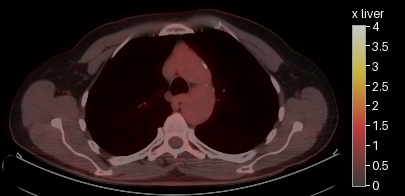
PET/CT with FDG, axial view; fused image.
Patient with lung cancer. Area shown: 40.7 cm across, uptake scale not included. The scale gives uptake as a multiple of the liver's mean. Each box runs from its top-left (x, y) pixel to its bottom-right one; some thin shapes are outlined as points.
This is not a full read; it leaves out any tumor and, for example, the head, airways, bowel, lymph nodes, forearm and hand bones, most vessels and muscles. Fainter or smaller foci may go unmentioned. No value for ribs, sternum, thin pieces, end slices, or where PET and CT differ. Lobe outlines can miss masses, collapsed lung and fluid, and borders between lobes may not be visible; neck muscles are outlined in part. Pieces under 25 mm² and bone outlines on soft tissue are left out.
The slice passes through the chest.
| Structure | Location | Uptake |
|---|---|---|
| left lower lobe | (196, 113) to (271, 152) | mean uptake 0.2 times the liver's |
| right lower lobe | outline (156, 127) (154, 138) (146, 146) (127, 155) (118, 155) (103, 147) (141, 138) | - |
| left upper lobe | (184, 30) to (278, 123) | mean uptake 0.1 times the liver's |
| right upper lobe | (87, 36) to (173, 146) | mean uptake 0.2 times the liver's |
| aorta | (178, 54) to (215, 124) | mean uptake 0.7 times the liver's |
| left deep back muscles | (179, 154) to (205, 170) | mean uptake 0.3 times the liver's |
| right deep back muscles | (147, 154) to (171, 169) | mean uptake 0.3 times the liver's |
| left scapula | outline (295, 122) (299, 122) (302, 126) (290, 137) (283, 149) (262, 157) (256, 163) (251, 175) (239, 175) (237, 170) (239, 167) (281, 148) (286, 143) | - |
| right scapula | outline (55, 118) (61, 121) (66, 142) (75, 151) (88, 157) (100, 167) (111, 169) (111, 175) (95, 175) (91, 164) (64, 143) (60, 132) (51, 124) | - |
| sternum | (160, 23) to (192, 34) | - |
| vertebrae (parts of two levels) | (164, 114) to (188, 131) and outline (166, 133) (184, 133) (190, 147) (202, 153) (204, 157) (200, 158) (183, 150) (177, 153) (165, 151) (149, 159) (149, 154) (164, 142) | - |
| right ribs | (113, 39) to (128, 56) and (82, 92) to (87, 106) and (80, 120) to (85, 130) and outline (159, 129) (162, 132) (161, 142) (146, 155) (121, 164) (111, 164) (114, 157) (127, 157) (146, 148) (156, 138) and (89, 141) to (98, 152) | - |
| left ribs | (218, 24) to (237, 39) and (271, 77) to (279, 92) and (279, 106) to (284, 120) and (266, 128) to (276, 143) and outline (190, 130) (200, 142) (214, 151) (232, 155) (250, 151) (254, 153) (243, 162) (210, 156) (189, 140) | - |